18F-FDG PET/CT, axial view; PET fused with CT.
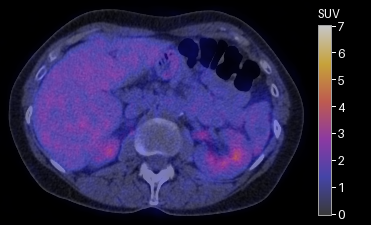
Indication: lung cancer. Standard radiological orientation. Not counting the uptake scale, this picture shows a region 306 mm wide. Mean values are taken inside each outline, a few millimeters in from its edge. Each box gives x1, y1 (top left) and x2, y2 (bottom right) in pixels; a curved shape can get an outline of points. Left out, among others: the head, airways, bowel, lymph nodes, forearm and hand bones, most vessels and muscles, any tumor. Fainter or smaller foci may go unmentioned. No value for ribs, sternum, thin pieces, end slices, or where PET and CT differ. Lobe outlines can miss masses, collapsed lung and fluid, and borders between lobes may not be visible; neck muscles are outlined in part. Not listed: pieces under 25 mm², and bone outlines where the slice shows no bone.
Abdominal level.
[{"structure": "left kidney", "location": "x1=194 y1=129 x2=250 y2=177", "uptake": "SUVmean about 2.3"}, {"structure": "right kidney", "location": "x1=88 y1=136 x2=118 y2=166", "uptake": "SUVmean about 2.6"}, {"structure": "liver", "location": "x1=33 y1=36 x2=170 y2=169", "uptake": "SUVmean about 1.9"}, {"structure": "pancreas", "location": "x1=188 y1=87 x2=212 y2=120", "uptake": "SUVmean about 1.5"}, {"structure": "stomach", "location": "x1=154 y1=50 x2=190 y2=80", "uptake": "SUVmean about 1.7"}, {"structure": "aorta", "location": "x1=157 y1=96 x2=181 y2=117", "uptake": "SUVmean about 1.3"}, {"structure": "inferior vena cava", "location": "x1=125 y1=101 x2=147 y2=117", "uptake": "SUVmean about 1.3"}, {"structure": "portal and splenic vein", "location": "x1=122 y1=90 x2=140 y2=100"}, {"structure": "left deep back muscles", "location": "x1=162 y1=176 x2=224 y2=206", "uptake": "SUVmean about 0.8"}, {"structure": "right deep back muscles", "location": "x1=79 y1=175 x2=147 y2=205", "uptake": "SUVmean about 0.7"}, {"structure": "left psoas", "location": "x1=182 y1=135 x2=192 y2=161"}, {"structure": "right psoas", "location": "x1=121 y1=136 x2=132 y2=160"}, {"structure": "vertebrae (parts of two levels)", "location": "x1=147 y1=118 x2=176 y2=129 and x1=136 y1=142 x2=149 y2=154 and x1=139 y1=162 x2=146 y2=175 and x1=167 y1=164 x2=173 y2=177 and x1=144 y1=170 x2=169 y2=203", "uptake": "SUVmean about 0.8"}, {"structure": "right ribs", "location": "x1=36 y1=66 x2=46 y2=78 and x1=25 y1=106 x2=32 y2=121 and x1=50 y1=159 x2=64 y2=171"}, {"structure": "left ribs", "location": "x1=261 y1=61 x2=270 y2=72 and x1=271 y1=84 x2=277 y2=95 and x1=274 y1=119 x2=280 y2=135 and x1=250 y1=155 x2=263 y2=168"}]